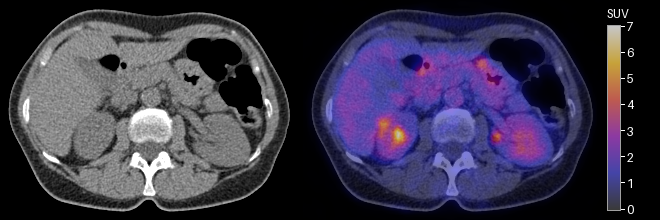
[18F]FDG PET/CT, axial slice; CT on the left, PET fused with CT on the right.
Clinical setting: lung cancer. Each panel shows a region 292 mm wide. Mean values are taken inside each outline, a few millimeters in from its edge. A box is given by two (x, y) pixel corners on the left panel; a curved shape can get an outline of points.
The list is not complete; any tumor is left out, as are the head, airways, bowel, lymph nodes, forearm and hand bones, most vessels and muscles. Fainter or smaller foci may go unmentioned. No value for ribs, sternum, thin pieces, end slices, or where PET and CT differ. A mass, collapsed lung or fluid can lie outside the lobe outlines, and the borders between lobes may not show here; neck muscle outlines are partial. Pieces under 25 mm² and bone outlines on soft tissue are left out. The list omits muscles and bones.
Abdomen.
On this slice:
Gallbladder: (76, 57)-(106, 83); SUVmean about 1.6
Left kidney: (194, 114)-(249, 165); SUVmean about 2.5
Right kidney: (74, 112)-(113, 157); SUVmean about 3.1
Liver: outline (82, 32) (109, 35) (116, 44) (187, 40) (173, 56) (152, 63) (131, 63) (127, 57) (113, 53) (98, 59) (76, 57) (76, 67) (103, 87) (100, 102) (76, 124) (70, 135) (69, 150) (60, 156) (48, 150) (37, 136) (31, 120) (31, 103) (40, 74) (54, 52); SUVmean about 1.7
Pancreas: (125, 63)-(196, 103); SUVmean about 2.0
Stomach: (174, 58)-(212, 96); SUVmean about 2.5
Aorta: (141, 88)-(160, 105); SUVmean about 1.9
Inferior vena cava: (116, 89)-(136, 103); SUVmean about 2.1
On PET there is increased uptake at (77, 120)-(84, 133) and (89, 127)-(101, 143), in or next to the right kidney (highest among them: peak SUV 6.7 in this picture).